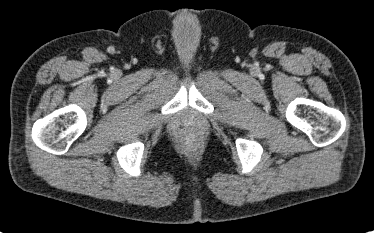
Transverse CT slice, soft-tissue window.
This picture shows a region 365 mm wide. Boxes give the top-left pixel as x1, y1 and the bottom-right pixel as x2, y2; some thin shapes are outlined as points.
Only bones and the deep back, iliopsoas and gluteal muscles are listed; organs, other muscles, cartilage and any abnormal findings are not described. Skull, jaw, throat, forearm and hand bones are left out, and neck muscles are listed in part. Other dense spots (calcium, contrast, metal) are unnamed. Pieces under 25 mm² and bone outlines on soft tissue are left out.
Pelvis.
Left ischium: x1=236 y1=139 x2=261 y2=171. Left pubic bone at x1=188 y1=85 x2=212 y2=114. The right ischium is at x1=118 y1=142 x2=143 y2=176. Right pubic bone: x1=162 y1=86 x2=186 y2=114. Left femur: x1=286 y1=97 x2=345 y2=146. Right femur at x1=31 y1=104 x2=86 y2=154. Left gluteus maximus: x1=213 y1=148 x2=341 y2=202. Right gluteus maximus: x1=31 y1=151 x2=175 y2=205. Left iliopsoas: x1=273 y1=74 x2=300 y2=98. The right iliopsoas is at x1=71 y1=82 x2=95 y2=105.